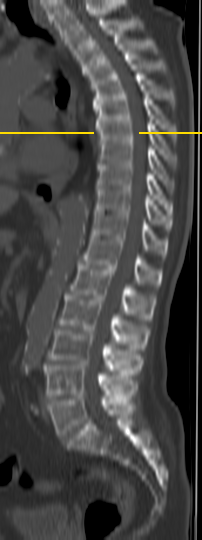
Sagittal CT along the spine; the yellow line, broken over the vertebra, marks the level of the next picture.
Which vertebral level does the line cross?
The line crosses the T7 vertebral body.
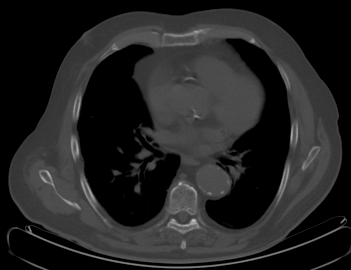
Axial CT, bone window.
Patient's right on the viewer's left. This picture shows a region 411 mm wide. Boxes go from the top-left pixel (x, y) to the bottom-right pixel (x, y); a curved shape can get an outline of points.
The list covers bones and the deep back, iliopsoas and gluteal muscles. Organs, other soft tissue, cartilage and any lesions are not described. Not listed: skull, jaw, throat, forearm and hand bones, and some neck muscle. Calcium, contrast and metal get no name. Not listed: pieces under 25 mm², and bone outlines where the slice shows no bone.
The part of T6 is at (181, 240) to (184, 248). T7 vertebra at (169, 182) to (196, 214) and (166, 220) to (201, 233). The left 5th rib is at (279, 66) to (290, 90). Left 6th rib at (290, 123) to (297, 147). Left 7th rib: (275, 164) to (289, 206). Right 4th rib: (101, 45) to (115, 59). Right 5th rib: (73, 95) to (80, 120). Right 6th rib: (71, 137) to (78, 161). Right 7th rib: outline (83, 176) (97, 204) (97, 211) (106, 221) (106, 224) (84, 193) (81, 183) (81, 178). Sternum at (161, 31) to (197, 46). Left scapula at (303, 147) to (319, 169). The right scapula is at outline (40, 170) (48, 171) (56, 191) (65, 199) (78, 205) (79, 208) (74, 207) (67, 203) (59, 196) (50, 184) (43, 181) (39, 174). The left deep back muscles are at (188, 232) to (217, 246). Right deep back muscles: (144, 230) to (178, 245).